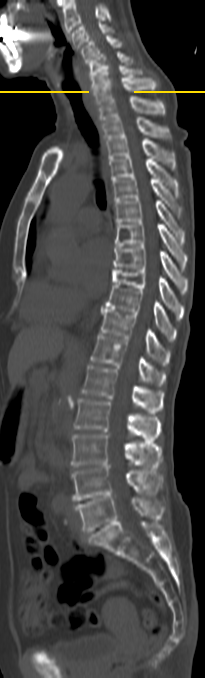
Sagittal CT along the spine; the yellow line, broken over the vertebra, marks the level of the next picture.
Level: C7.
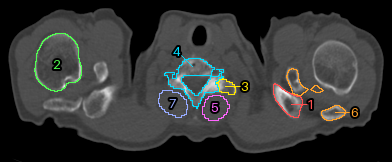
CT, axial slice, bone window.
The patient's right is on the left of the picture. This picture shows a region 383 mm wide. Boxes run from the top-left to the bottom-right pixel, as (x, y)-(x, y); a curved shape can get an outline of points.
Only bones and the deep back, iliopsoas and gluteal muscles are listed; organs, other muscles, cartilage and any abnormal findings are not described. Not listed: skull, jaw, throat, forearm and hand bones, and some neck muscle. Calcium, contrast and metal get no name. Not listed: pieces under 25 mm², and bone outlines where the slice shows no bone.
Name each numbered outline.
1: left clavicle
2: right humerus
3: T1 vertebra
4: C7 vertebra
5: left deep back muscles (part)
6: left scapula
7: right deep back muscles (part)
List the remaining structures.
Right clavicle: (83, 85)-(117, 117)
Left humerus: (312, 40)-(358, 94)
Right scapula: (43, 97)-(82, 111) and (94, 62)-(107, 83)